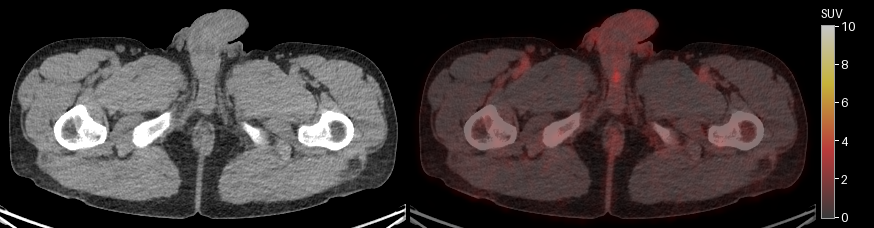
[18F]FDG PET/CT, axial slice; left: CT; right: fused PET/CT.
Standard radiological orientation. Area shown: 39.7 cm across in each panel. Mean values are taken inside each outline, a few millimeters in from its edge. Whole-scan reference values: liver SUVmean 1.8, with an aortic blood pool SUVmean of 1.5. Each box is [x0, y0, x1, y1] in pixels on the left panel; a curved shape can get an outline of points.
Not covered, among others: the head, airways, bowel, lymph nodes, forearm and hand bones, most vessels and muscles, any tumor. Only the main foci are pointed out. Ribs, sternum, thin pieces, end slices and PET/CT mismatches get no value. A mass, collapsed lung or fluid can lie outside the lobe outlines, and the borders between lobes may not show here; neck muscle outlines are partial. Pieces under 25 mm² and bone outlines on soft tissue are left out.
Pelvic level.
| Structure | Location | Uptake |
|---|---|---|
| left gluteus maximus | [222, 153, 348, 202] | SUVmean 0.5 |
| right gluteus maximus | [46, 152, 176, 197] | SUVmean 0.5 |
| right iliopsoas | [84, 94, 94, 108] | - |
| left inferior pubic (ischiopubic) ramus and ischium | [244, 124, 260, 142] | - |
| right inferior pubic (ischiopubic) ramus and ischium | [133, 113, 170, 147] | SUVmean 1.1 |
| left femur | [299, 111, 353, 149] | SUVmean 1.0 |
| right femur | [54, 105, 105, 149] | SUVmean 0.9 |